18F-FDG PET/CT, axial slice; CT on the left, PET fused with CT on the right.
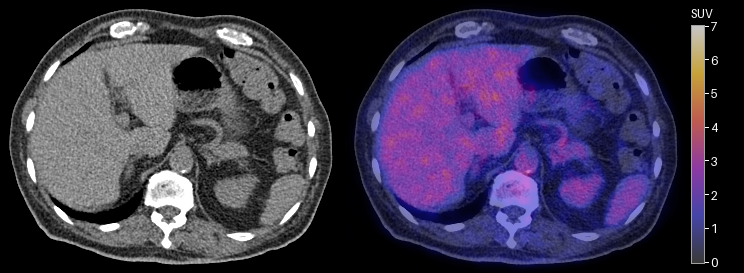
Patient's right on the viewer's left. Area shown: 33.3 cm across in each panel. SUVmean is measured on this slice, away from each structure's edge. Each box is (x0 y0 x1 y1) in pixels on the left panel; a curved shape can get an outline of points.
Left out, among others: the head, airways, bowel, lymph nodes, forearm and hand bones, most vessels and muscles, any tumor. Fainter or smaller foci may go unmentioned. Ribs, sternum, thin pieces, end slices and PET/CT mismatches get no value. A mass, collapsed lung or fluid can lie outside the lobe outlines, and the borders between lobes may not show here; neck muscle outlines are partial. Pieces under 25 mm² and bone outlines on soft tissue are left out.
Lower chest and upper abdomen.
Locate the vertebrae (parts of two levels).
At (145 173 193 221) and (152 211 161 219) and (152 220 184 247).
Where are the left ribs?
At (289 74 302 93) and (308 121 313 134) and (309 157 316 176) and (282 203 299 222) and (229 232 253 239).
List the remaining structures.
Inferior vena cava: (131 141 158 154); SUVmean about 2.4
Left adrenal gland: (202 151 219 165)
Right adrenal gland: (125 155 139 177)
Pancreas: (211 137 247 157) and (192 118 218 128); SUVmean about 2.1
Liver: (31 43 199 207); SUVmean about 2.5
Stomach: (171 55 244 133); SUVmean about 1.1
Aorta: (169 146 193 171); SUVmean about 2.2
Left deep back muscles: (174 223 230 251); SUVmean about 0.9
Spleen: (260 174 304 224); SUVmean about 2.2
Right ribs: (45 61 59 79) and (26 112 33 130) and (28 158 34 180) and (54 205 71 222) and (100 223 118 230)
Right deep back muscles: (109 218 161 244); SUVmean about 1.0
Portal and splenic vein: (117 112 128 127) and (209 146 224 157)
Right lower lobe: outline 139,194 138,204 127,216 105,224 78,219 60,207 83,214 97,214 118,209
Left kidney: (214 175 258 207); SUVmean about 2.4